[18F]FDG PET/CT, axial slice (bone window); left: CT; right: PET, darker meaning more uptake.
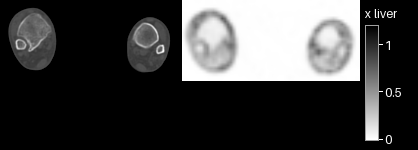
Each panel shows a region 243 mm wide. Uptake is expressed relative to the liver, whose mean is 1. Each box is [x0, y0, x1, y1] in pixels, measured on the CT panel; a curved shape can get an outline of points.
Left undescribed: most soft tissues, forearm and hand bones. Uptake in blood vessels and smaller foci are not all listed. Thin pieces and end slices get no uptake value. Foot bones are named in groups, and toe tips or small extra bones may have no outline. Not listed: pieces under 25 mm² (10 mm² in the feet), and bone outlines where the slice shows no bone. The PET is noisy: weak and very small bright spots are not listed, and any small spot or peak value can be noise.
The slice passes through the lower legs.
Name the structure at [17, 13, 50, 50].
Right tibia, mean uptake 0.2 times the liver's.
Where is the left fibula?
At [156, 44, 164, 53].
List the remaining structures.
Left tibia: [132, 22, 158, 48]; mean uptake 0.1 times the liver's
Right fibula: [15, 38, 26, 50]; mean uptake 0.3 times the liver's